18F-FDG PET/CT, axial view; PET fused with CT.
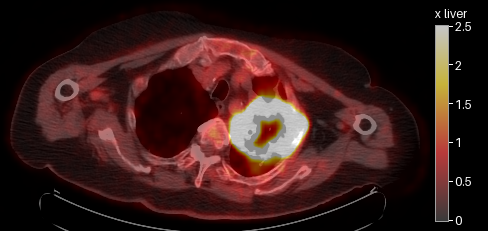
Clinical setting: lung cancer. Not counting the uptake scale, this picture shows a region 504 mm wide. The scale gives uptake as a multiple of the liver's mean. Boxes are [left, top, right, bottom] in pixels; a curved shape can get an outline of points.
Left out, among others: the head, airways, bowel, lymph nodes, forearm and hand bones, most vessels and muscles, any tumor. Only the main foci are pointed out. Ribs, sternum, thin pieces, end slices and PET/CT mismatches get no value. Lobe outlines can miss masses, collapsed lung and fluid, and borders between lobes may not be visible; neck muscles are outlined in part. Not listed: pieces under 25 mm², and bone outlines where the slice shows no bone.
Lower neck and top of the chest.
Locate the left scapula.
Outline 304,165 310,169 306,175 296,177 281,188 271,192 260,193 256,191 257,189 271,190 282,185.
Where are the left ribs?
At [285, 84, 297, 111] and [293, 132, 302, 145] and outline 283,162 283,166 274,176 259,184 250,185 230,178 223,166 223,163 229,164 237,175 257,177 268,173.
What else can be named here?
Vertebrae (parts of three levels): [203, 118, 225, 130] and [200, 128, 223, 148] and [178, 148, 202, 167] and outline 199,156 212,158 215,162 211,163 204,170 200,183 196,186 195,180 200,171 and [213, 157, 219, 161] and [217, 167, 224, 177]; mean uptake 1.0 times the liver's
Left lower lobe: [231, 153, 248, 175]
Right ribs: [161, 56, 186, 70] and [133, 77, 146, 92] and [129, 112, 135, 128] and [144, 150, 190, 163]
Left upper lobe: [253, 77, 273, 91]
Sternum: [201, 37, 256, 61]
Right upper lobe: [137, 70, 216, 156]; mean uptake 0.2 times the liver's
Right humerus: [56, 79, 78, 99]; mean uptake 0.2 times the liver's
Right scapula: outline 107,127 111,130 122,154 135,164 149,167 148,171 138,170 131,166 123,159 112,141 101,138 99,131
Left humerus: [353, 114, 375, 134]; mean uptake 0.2 times the liver's
Left deep back muscles: [204, 167, 222, 187]; mean uptake 0.6 times the liver's
Right clavicle: [200, 52, 209, 63]
Right deep back muscles: [177, 164, 197, 181]; mean uptake 0.3 times the liver's
An area of increased uptake lies in the chest, left of the midline, covering [228, 93, 309, 165]; peak above 2.5 times the liver's mean, the top of the scale.